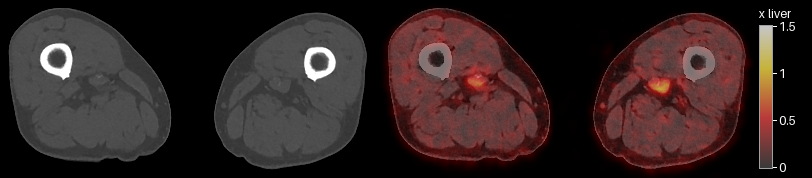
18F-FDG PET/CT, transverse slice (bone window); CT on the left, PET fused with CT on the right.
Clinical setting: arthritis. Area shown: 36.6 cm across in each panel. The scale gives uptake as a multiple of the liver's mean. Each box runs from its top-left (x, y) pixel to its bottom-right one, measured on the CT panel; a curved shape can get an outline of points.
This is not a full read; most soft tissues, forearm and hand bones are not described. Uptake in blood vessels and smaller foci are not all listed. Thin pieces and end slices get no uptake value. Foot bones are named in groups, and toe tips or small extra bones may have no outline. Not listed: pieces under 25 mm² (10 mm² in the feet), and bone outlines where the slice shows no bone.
Thigh level.
[{"structure": "left femur", "location": "(303, 45) to (336, 81)", "uptake": "about 0.1 x liver"}, {"structure": "right femur", "location": "(39, 42) to (73, 78)", "uptake": "about 0.1 x liver"}]